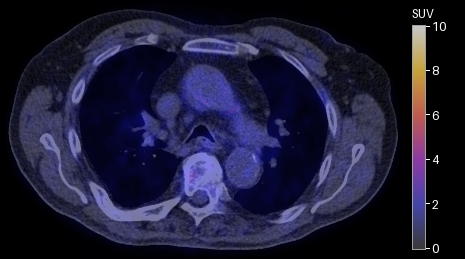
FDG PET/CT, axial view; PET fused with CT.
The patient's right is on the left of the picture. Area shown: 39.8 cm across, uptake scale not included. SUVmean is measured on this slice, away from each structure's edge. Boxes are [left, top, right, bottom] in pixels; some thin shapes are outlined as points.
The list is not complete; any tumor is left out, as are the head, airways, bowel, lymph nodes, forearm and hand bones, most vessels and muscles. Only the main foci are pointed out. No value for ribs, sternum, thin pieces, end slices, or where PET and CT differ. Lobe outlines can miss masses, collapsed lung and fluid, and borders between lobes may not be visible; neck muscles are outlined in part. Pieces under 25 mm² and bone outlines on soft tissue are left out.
Thoracic level.
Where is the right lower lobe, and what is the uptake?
At [102, 171, 169, 206]; SUVmean 0.6.
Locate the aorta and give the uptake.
At [187, 65, 232, 110] and [225, 147, 260, 187]; SUVmean 1.6.
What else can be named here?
Left scapula: outline 356,144 362,145 364,149 351,167 344,185 333,197 312,211 312,207 317,202 330,197 342,184 352,161 352,149
Pulmonary artery: [236, 121, 263, 147]
Right deep back muscles: [159, 211, 192, 233]; SUVmean 0.7
Sternum: [183, 38, 239, 53]
Left lower lobe: [235, 162, 309, 213]; SUVmean 0.8
Left upper lobe: [250, 57, 326, 178]; SUVmean 0.6
Right ribs: [136, 37, 144, 44] and [93, 45, 120, 64] and [73, 81, 83, 103] and [70, 130, 80, 156] and outline 91,182 104,190 113,207 122,211 138,210 177,195 180,199 157,220 115,220 99,206
Vertebrae (parts of two levels): [195, 153, 221, 173] and [181, 154, 221, 223]; SUVmean 2.0
Left deep back muscles: [202, 216, 238, 237]; SUVmean 0.9
Right upper lobe: [81, 45, 177, 184]; SUVmean 0.7
Left ribs: [281, 51, 308, 76] and [327, 104, 335, 135] and [316, 156, 331, 186] and [270, 205, 303, 223]
Right scapula: outline 43,134 50,135 58,148 60,169 64,179 84,195 85,201 62,180 56,154 40,141